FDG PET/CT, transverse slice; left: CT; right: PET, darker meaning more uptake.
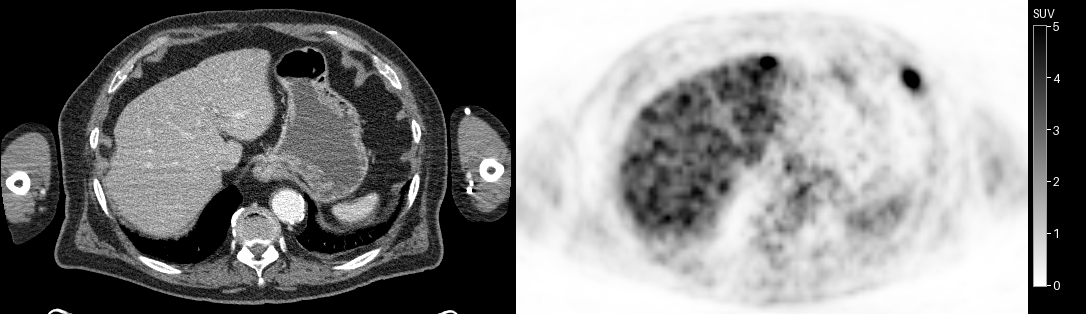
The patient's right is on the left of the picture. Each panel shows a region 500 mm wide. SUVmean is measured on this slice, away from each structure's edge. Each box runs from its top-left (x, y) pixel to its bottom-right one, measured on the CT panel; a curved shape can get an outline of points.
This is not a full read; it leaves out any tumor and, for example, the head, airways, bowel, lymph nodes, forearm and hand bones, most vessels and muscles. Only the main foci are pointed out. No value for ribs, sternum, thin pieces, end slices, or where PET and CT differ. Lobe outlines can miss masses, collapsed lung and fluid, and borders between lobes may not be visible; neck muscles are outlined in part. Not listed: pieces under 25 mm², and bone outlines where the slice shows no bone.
Level of the lung bases and upper abdomen.
| Structure | Location | Uptake |
|---|---|---|
| liver | (104, 49) to (274, 237) | SUVmean 3.3 outside the focus |
| left lower lobe | outline (308, 198) (316, 207) (314, 219) (317, 225) (338, 235) (370, 229) (393, 219) (382, 236) (356, 253) (318, 256) (304, 248) (297, 239) (308, 225) and (403, 183) to (408, 192) | SUVmean 0.9 |
| right lower lobe | outline (232, 186) (239, 193) (239, 203) (231, 213) (225, 237) (208, 256) (194, 262) (167, 262) (135, 246) (138, 240) (147, 244) (154, 240) (161, 248) (167, 248) (172, 240) (186, 239) (198, 228) (203, 211) (215, 195) | SUVmean 0.4 |
| spleen | (332, 193) to (379, 223) | SUVmean 1.9 |
| stomach | (266, 47) to (368, 202) | SUVmean 0.9 |
| aorta | (272, 189) to (303, 223) | SUVmean 2.3 |
| inferior vena cava | (217, 164) to (231, 174) | - |
| left deep back muscles | (264, 261) to (322, 285) | SUVmean 1.0 |
| right deep back muscles | (195, 264) to (254, 285) | SUVmean 0.6 |
| left humerus | (479, 158) to (503, 181) | SUVmean 1.1 |
| right humerus | (6, 171) to (29, 195) | SUVmean 0.8 |
| vertebrae (parts of two levels) | (263, 246) to (276, 257) and (238, 247) to (253, 257) and (237, 255) to (277, 276) | - |
| right ribs | (109, 72) to (125, 91) and (91, 129) to (97, 148) and (94, 180) to (106, 212) and (140, 257) to (179, 273) | - |
| left ribs | (380, 66) to (400, 88) and (412, 121) to (419, 142) and (409, 175) to (419, 206) and (279, 238) to (284, 250) and (334, 249) to (379, 268) | - |
There is a focus of increased uptake in the liver (peak above SUV 5, the top of the scale), at (245, 57) to (257, 68). A focus of increased uptake lies at the edge of a left rib, at (388, 71) to (402, 87); peak above SUV 5, the top of the scale.